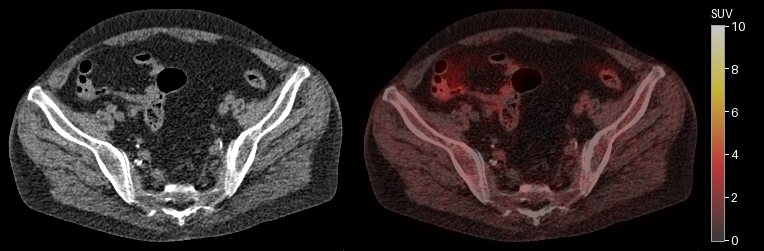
[18F]FDG PET/CT, axial slice; CT on the left, PET fused with CT on the right.
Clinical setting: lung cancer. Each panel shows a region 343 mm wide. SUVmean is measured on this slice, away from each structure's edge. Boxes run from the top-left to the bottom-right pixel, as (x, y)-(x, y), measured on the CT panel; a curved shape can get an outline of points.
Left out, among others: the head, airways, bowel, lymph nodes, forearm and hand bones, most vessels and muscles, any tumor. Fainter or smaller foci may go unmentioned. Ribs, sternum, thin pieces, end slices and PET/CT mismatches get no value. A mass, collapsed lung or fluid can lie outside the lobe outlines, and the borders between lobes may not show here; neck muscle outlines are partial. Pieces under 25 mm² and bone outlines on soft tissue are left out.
Pelvic level.
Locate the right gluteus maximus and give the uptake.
Outline (46, 170) (64, 172) (89, 190) (125, 202) (141, 221) (128, 223) (61, 201) (52, 194); SUVmean 0.8.
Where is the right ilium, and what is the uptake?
Outline (37, 85) (75, 127) (108, 142) (121, 153) (127, 168) (130, 192) (127, 197) (118, 194) (88, 147) (60, 134) (45, 111) (29, 100) (29, 90); SUVmean 1.3.
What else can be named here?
Right iliac artery: (106, 104)-(114, 112)
Right iliac vein: (114, 111)-(124, 120)
Sacrum: outline (125, 158) (139, 187) (151, 195) (161, 195) (169, 184) (177, 187) (190, 185) (201, 195) (213, 190) (226, 170) (228, 192) (213, 205) (213, 211) (198, 207) (185, 216) (182, 224) (163, 211) (162, 208) (169, 204) (167, 201) (162, 201) (154, 208) (156, 211) (148, 215) (141, 203) (132, 201) and (225, 148)-(230, 163); SUVmean 1.0
Right deep back muscles: (151, 213)-(174, 223)
Left gluteus medius: outline (319, 88) (327, 98) (327, 115) (322, 129) (300, 141) (278, 160) (260, 166) (269, 145) (308, 117) (309, 102); SUVmean 0.9
Left gluteus maximus: outline (305, 145) (311, 148) (311, 166) (304, 183) (239, 214) (226, 212) (237, 196) (284, 164); SUVmean 0.8
Left iliac artery: (226, 95)-(233, 101)
Left deep back muscles: (195, 212)-(208, 221)
Left gluteus minimus: outline (303, 81) (313, 84) (305, 114) (290, 129) (268, 143) (262, 143) (263, 136) (289, 114) (297, 88); SUVmean 0.8
Left ilium: outline (302, 65) (310, 74) (296, 88) (290, 110) (276, 126) (261, 136) (244, 177) (233, 194) (229, 194) (229, 153) (234, 142) (243, 131) (268, 114) (286, 82); SUVmean 1.2
Right iliopsoas: (58, 104)-(111, 138); SUVmean 0.9
Left iliac vein: (218, 101)-(228, 114)
Right gluteus medius: outline (23, 124) (31, 125) (41, 141) (74, 156) (99, 173) (101, 183) (89, 183) (67, 169) (43, 166) (32, 160) (21, 141); SUVmean 0.9
Right gluteus minimus: outline (32, 107) (37, 108) (60, 135) (88, 150) (93, 160) (86, 161) (76, 152) (38, 134) (29, 112); SUVmean 0.8
Left iliopsoas: outline (288, 73) (290, 78) (270, 110) (251, 126) (238, 123) (229, 101) (232, 98) (245, 102) (262, 98); SUVmean 1.0